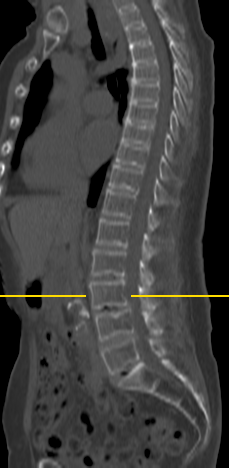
The yellow line on this side view shows where the following axial slice lies.
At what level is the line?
The line crosses the L3 vertebral body.
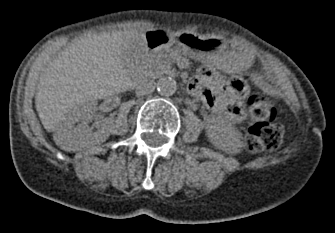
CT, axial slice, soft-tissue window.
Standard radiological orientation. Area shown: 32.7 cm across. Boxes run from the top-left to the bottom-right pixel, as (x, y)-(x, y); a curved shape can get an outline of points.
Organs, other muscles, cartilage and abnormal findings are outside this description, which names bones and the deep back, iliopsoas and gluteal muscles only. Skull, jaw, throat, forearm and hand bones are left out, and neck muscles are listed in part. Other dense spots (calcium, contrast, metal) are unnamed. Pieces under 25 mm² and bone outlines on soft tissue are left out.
[{"structure": "L3 vertebra", "location": "outline (155, 99) (166, 100) (177, 109) (180, 125) (166, 155) (155, 157) (149, 176) (152, 187) (146, 189) (142, 183) (147, 175) (147, 154) (143, 150) (138, 152) (137, 144) (112, 145) (135, 135) (139, 109) (147, 100)"}, {"structure": "left deep back muscles", "location": "(155, 156)-(218, 193)"}, {"structure": "right deep back muscles", "location": "(79, 151)-(143, 190)"}, {"structure": "left psoas", "location": "(184, 111)-(200, 141)"}, {"structure": "right psoas", "location": "(112, 103)-(129, 133)"}]